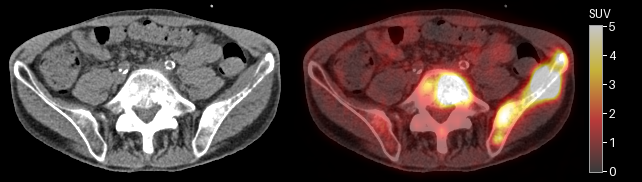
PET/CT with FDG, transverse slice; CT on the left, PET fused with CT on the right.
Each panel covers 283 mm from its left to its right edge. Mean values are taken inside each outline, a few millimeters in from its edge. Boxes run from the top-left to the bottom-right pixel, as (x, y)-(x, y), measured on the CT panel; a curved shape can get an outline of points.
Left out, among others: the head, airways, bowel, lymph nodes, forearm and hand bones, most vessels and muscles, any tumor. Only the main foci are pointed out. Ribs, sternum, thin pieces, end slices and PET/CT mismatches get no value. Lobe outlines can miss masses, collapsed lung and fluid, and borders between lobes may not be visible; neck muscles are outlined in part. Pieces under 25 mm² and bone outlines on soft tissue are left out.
Pelvis.
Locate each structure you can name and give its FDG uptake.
Left iliac artery at (164, 60)-(175, 71). Right iliac artery: (118, 61)-(127, 72). The left iliac vein is at (147, 61)-(167, 74). Right iliac vein: (115, 72)-(123, 83). The left deep back muscles are at (156, 133)-(189, 165), SUVmean 0.5. Right deep back muscles (108, 133)-(143, 165): SUVmean 0.6. Right gluteus maximus at (71, 146)-(83, 152). The left gluteus medius is at outline (269, 77) (268, 100) (257, 116) (234, 136) (216, 140) (230, 113) (264, 98), SUVmean 0.7. The right gluteus medius is at outline (19, 86) (29, 90) (74, 127) (81, 143) (36, 119) (25, 106), SUVmean 0.6. Left psoas, (179, 66)-(218, 97), SUVmean 0.7. The left iliopsoas is at (216, 87)-(228, 97). Right psoas (75, 69)-(115, 100): SUVmean 0.6. Right iliacus at (47, 93)-(75, 106). Left ilium, outline (268, 53) (273, 54) (274, 59) (271, 70) (228, 111) (205, 153) (197, 157) (192, 150) (192, 140) (199, 130) (205, 109) (241, 92) (254, 79) (260, 62), SUVmean 2.5 outside the foci. Right ilium, outline (14, 59) (26, 65) (35, 84) (57, 105) (81, 109) (92, 115) (96, 131) (105, 143) (102, 161) (97, 161) (90, 153) (77, 129) (61, 113) (14, 75), SUVmean 1.2. The vertebra is at (108, 69)-(193, 153), SUVmean 1.9 away from the focus.
A focus of increased uptake lies in the spine, at (142, 74)-(175, 104); peak above SUV 5, the top of the scale. A focus of increased uptake lies at the edge of the left ilium, at (232, 65)-(266, 102); peak above SUV 5, the top of the scale. A focus of increased uptake lies at the edge of the left ilium, at (261, 53)-(270, 65); peak above SUV 5, the top of the scale. A focus of increased uptake lies in the left ilium, at (205, 105)-(218, 123); peak above SUV 5, the top of the scale.